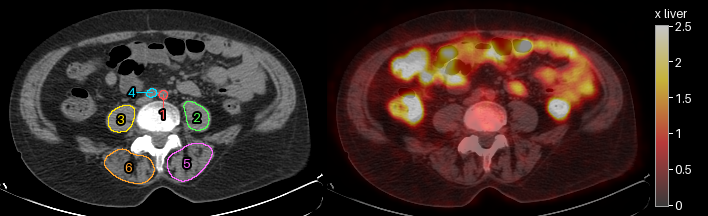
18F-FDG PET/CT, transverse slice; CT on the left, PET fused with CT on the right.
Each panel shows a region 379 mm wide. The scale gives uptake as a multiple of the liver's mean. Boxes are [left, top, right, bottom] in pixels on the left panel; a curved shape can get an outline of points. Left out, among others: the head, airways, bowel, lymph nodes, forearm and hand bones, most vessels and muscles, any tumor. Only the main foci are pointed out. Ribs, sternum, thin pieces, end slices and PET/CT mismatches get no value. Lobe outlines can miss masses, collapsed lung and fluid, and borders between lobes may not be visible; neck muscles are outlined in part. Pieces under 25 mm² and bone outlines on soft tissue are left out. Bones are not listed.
Abdomen.
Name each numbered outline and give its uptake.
1: left common iliac artery
2: left psoas muscle, about 0.3 x liver
3: right psoas muscle, about 0.4 x liver
4: right common iliac artery
5: left paraspinal muscles, about 0.3 x liver
6: right paraspinal muscles, about 0.3 x liver
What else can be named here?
Right common iliac vein: [139, 99, 144, 102]
There is increased uptake outside the named organs at [66, 51, 105, 82], [75, 95, 94, 122], [111, 48, 134, 83], [221, 99, 242, 118], [189, 40, 205, 52] and [159, 47, 173, 59] (highest among them: peak above the display maximum of 2.5 x liver).